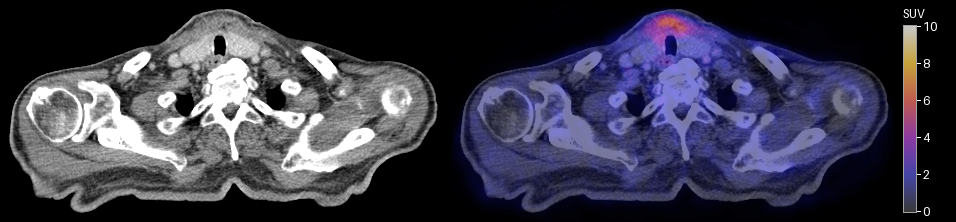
PET/CT with FDG, axial slice; CT on the left, PET fused with CT on the right.
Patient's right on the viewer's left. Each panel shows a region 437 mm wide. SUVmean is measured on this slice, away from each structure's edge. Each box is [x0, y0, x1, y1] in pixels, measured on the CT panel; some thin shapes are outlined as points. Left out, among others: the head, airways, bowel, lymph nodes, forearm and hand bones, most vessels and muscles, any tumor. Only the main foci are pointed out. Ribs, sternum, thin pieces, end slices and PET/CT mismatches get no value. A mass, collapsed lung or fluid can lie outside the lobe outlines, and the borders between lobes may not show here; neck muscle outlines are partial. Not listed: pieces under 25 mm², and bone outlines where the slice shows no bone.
Level of the thoracic inlet.
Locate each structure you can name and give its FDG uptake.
Outlined structures:
- Left upper lobe: [268, 91, 282, 108]
- Right upper lobe: [177, 97, 192, 114]
- Left thyroid lobe: [224, 33, 258, 57]; SUVmean 1.9
- Right thyroid lobe: [194, 33, 213, 60]
- Left deep back muscles: [237, 123, 265, 154]; SUVmean 1.2
- Right deep back muscles: [196, 124, 227, 157]; SUVmean 1.0
- Left clavicle: [301, 47, 336, 78]; SUVmean 1.2
- Right clavicle: [123, 52, 150, 73]; SUVmean 0.9
- Left humerus: [378, 82, 411, 120]; SUVmean 0.6
- Right humerus: [27, 87, 83, 141]; SUVmean 0.6
- Left scapula: outline 309,124 313,126 307,132 309,147 306,147 315,152 336,146 353,129 368,128 376,134 370,141 328,158 326,162 333,166 331,169 298,166 288,171 283,166 289,149 and [337, 79, 364, 103]; SUVmean 1.1
- Right scapula: outline 80,81 95,81 107,86 118,101 119,114 134,121 141,129 142,142 156,148 172,149 180,169 167,160 104,146 93,132 82,141 73,141 71,138 82,125 83,106 93,101 92,94 78,86; SUVmean 1.1
- Vertebrae (parts of three levels): [209, 58, 245, 77] and [211, 75, 247, 103] and outline 214,104 218,104 222,116 229,121 236,119 242,104 247,104 262,118 262,123 242,119 236,124 233,131 236,159 231,150 231,138 221,123 200,125 203,115; SUVmean 1.7
- Right ribs: [159, 94, 175, 107] and [191, 96, 209, 116] and [159, 117, 184, 133]
- Left ribs: [248, 79, 254, 88] and [281, 81, 299, 94] and outline 249,95 273,111 302,114 302,120 289,127 282,120 256,107 249,100
There is a focus of increased uptake in the lower neck or upper chest, near the midline, next to the right thyroid lobe and the left thyroid lobe (peak SUV 6.2 in this picture), at [201, 15, 240, 41].